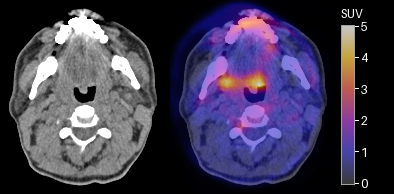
[18F]FDG PET/CT, axial view; CT on the left, PET fused with CT on the right.
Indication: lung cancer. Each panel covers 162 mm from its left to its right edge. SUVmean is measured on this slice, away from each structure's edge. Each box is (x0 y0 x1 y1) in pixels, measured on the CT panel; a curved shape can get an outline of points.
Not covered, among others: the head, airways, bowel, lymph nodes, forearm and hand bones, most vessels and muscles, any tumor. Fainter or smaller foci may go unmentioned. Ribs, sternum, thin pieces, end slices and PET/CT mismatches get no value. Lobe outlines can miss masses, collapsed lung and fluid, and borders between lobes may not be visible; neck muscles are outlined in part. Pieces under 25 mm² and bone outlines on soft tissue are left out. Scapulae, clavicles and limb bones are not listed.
Level of the upper cervical spine.
Cervical vertebrae (parts of two levels) at (76 106 93 117) and (69 114 84 126) and (88 117 98 125) and (60 129 93 149) and (99 129 110 137).
Focal uptake at the level of the upper neck, right of the midline, in front of the spine, at (47 71 96 90): peak above SUV 5, the top of the scale. A focus of increased uptake lies at the level of the upper neck, over 4 cm in front of the spine, near the midline, at (66 17 94 28); peak SUV 3.5 in this picture.